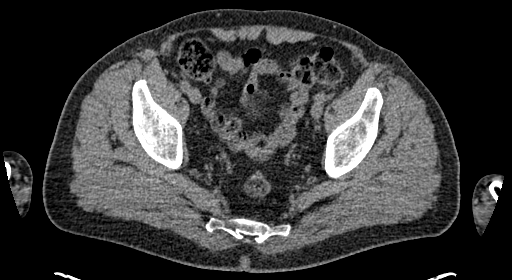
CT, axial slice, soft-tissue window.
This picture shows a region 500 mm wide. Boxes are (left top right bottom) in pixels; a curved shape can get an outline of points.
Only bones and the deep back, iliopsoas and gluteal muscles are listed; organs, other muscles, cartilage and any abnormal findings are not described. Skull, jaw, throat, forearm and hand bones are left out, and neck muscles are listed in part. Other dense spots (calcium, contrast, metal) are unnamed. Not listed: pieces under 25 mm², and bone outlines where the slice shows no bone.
Pelvis.
| Structure | Location |
|---|---|
| left iliac bone | (324 87 382 177) |
| right iliac bone | (132 81 182 168) |
| sacrum | (206 218 290 241) |
| left gluteus maximus | (291 176 434 245) |
| right gluteus maximus | (74 149 207 241) |
| left gluteus medius | (357 89 434 183) |
| right gluteus medius | (77 73 116 161) |
| left gluteus minimus | outline 391,87 397,89 399,124 396,137 368,168 360,169 383,131 385,96 |
| right gluteus minimus | (109 70 146 157) |
| left iliopsoas muscle | (323 69 374 128) |
| right iliopsoas muscle | (143 61 185 118) |